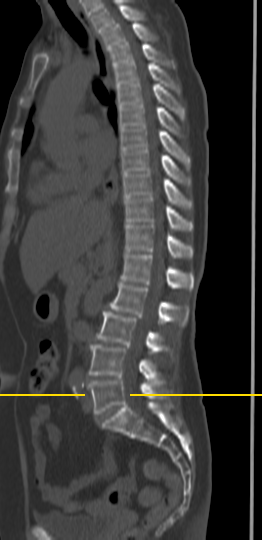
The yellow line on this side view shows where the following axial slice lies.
The line runs through the body of L5.
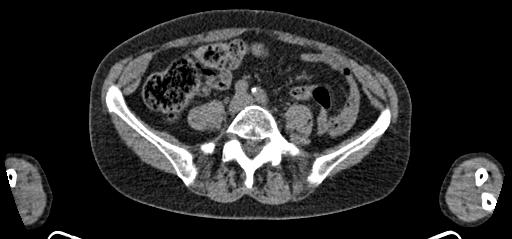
Transverse CT slice, soft-tissue window.
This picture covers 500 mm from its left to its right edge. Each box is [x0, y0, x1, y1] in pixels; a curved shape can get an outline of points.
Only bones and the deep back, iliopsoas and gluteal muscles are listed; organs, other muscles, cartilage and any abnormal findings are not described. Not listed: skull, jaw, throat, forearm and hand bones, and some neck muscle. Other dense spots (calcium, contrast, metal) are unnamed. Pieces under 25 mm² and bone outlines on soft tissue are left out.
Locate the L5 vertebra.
At [228, 105, 297, 154] and outline 234,144 239,145 249,161 253,161 264,147 270,147 276,164 272,163 274,161 271,158 261,163 254,169 251,175 253,181 248,186 248,175 237,159 226,160.
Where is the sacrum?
At [201, 142, 214, 152].
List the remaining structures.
Right psoas: [188, 102, 225, 129]
Left deep back muscles: [257, 167, 303, 203]
Left gluteus medius: outline 374,139 377,139 376,148 368,157 351,168 335,172 341,162
Right iliacus: [154, 130, 179, 143]
Left ilium: outline 386,107 390,109 390,121 384,131 338,161 319,183 309,183 308,176 315,159 330,155 364,135
Right gluteus medius: outline 114,116 153,144 170,161 173,169 163,171 141,158 115,131
Right deep back muscles: [198, 158, 242, 200]
Right ilium: outline 111,84 117,84 126,108 149,132 190,153 191,163 196,169 193,183 188,186 184,183 156,144 107,108 106,92
Left psoas: [284, 105, 311, 140]